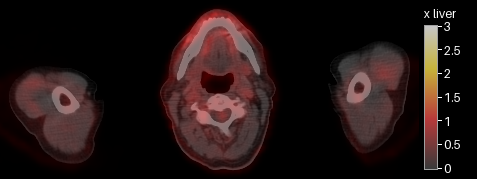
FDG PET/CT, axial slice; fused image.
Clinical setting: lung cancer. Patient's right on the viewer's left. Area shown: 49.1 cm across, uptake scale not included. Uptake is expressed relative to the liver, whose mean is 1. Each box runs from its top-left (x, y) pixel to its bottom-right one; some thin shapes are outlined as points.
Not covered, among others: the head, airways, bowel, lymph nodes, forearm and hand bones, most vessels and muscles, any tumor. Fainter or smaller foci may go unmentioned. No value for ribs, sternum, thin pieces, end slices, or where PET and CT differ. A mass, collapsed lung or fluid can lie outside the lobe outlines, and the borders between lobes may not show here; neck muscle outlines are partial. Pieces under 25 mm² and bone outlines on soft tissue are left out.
Level of the upper cervical spine.
On this slice:
- Left humerus: (348, 72) to (370, 101); mean uptake 0.3 times the liver's
- Right humerus: (52, 87) to (78, 113); mean uptake 0.3 times the liver's
- Cervical vertebrae (parts of two levels): (208, 94) to (225, 105) and outline (226, 97) (230, 100) (238, 98) (244, 103) (243, 115) (235, 118) (227, 127) (229, 135) (218, 126) (201, 123) (197, 119) (199, 110) (206, 112) (215, 122) (221, 124) (228, 120) (232, 113) (229, 107) (222, 110) (209, 108) (209, 105) (221, 106) and (191, 103) to (197, 109)